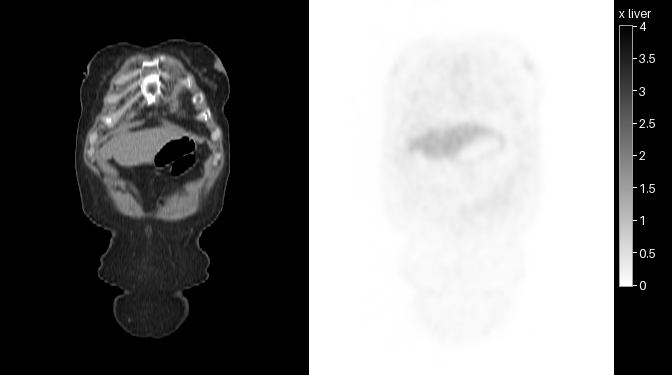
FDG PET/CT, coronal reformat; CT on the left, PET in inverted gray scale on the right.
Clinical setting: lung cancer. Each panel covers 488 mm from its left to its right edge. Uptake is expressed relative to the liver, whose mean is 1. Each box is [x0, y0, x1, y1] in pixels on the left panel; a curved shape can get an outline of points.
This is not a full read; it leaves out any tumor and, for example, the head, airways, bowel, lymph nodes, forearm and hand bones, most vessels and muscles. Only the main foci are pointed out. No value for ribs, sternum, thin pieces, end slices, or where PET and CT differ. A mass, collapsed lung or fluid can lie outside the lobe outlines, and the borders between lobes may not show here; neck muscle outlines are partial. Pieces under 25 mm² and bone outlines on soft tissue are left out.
The plane lies in the front part of the trunk.
| Structure | Location | Uptake |
|---|---|---|
| liver | [99, 125, 181, 168] | here 0.9 times the whole liver's mean |
| stomach | [151, 134, 196, 168] | mean uptake 0.2 times the liver's |
| sternum | [139, 59, 160, 102] | - |
| left ribs | [195, 94, 202, 102] and [204, 109, 210, 118] | - |